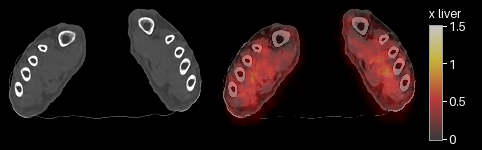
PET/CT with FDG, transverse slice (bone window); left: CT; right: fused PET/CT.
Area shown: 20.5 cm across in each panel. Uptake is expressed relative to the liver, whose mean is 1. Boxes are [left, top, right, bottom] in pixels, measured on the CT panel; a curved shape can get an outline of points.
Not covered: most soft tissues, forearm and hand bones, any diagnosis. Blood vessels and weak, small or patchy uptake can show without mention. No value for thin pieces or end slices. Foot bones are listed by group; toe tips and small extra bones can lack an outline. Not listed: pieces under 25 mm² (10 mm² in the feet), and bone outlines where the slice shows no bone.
Ankle or foot level.
Left metatarsals [174, 46, 196, 91] and [138, 17, 154, 34] and [165, 34, 174, 43]: about 0.2 x liver. Right metatarsals, outline 33,53 38,57 38,63 32,67 30,79 22,84 24,89 21,96 17,97 14,84 22,79 20,69 28,63 28,57 and [57, 29, 76, 46] and [37, 43, 47, 51], about 0.2 x liver.